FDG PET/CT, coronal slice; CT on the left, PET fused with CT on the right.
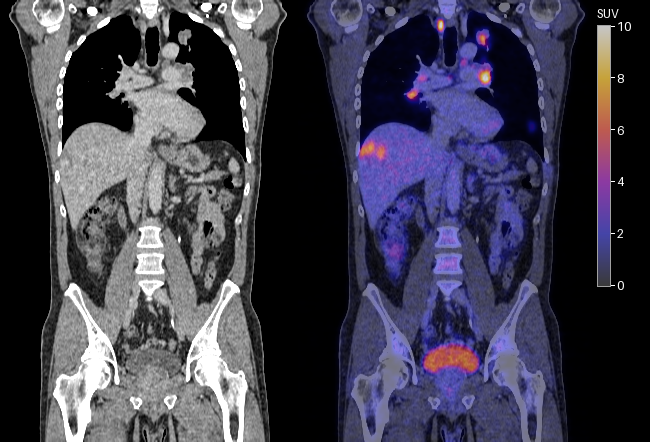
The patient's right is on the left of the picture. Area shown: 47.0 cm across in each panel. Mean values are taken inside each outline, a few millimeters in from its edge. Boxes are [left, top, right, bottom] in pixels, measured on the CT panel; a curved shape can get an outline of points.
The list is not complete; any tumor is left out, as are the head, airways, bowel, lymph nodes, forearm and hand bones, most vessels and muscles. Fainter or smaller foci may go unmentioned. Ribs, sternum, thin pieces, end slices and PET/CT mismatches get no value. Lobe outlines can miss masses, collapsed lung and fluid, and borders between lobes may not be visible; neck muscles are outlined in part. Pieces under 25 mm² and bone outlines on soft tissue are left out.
The plane lies in the middle of the trunk.
[{"structure": "left adrenal gland", "location": "[168, 174, 176, 192]"}, {"structure": "urinary bladder", "location": "[126, 350, 179, 374]", "uptake": "peak SUV 7.2 in this picture"}, {"structure": "liver", "location": "[60, 124, 134, 227] and [142, 152, 151, 169]", "uptake": "SUVmean 2.2"}, {"structure": "left lower lobe", "location": "[197, 105, 245, 160]", "uptake": "SUVmean 0.3"}, {"structure": "right lower lobe", "location": "[62, 101, 131, 139]", "uptake": "SUVmean 0.5"}, {"structure": "right middle lobe", "location": "[64, 90, 112, 106] and [114, 107, 119, 108]"}, {"structure": "left upper lobe", "location": "[169, 13, 239, 113] and [177, 52, 181, 59]", "uptake": "SUVmean 0.4"}, {"structure": "right upper lobe", "location": "[63, 17, 140, 96]", "uptake": "SUVmean 0.4"}, {"structure": "pancreas", "location": "[203, 172, 219, 181]", "uptake": "SUVmean 1.1"}, {"structure": "spleen", "location": "[228, 159, 239, 173]"}, {"structure": "stomach", "location": "[164, 144, 209, 171]", "uptake": "SUVmean 1.7"}, {"structure": "myocardium", "location": "[172, 103, 204, 139]", "uptake": "SUVmean 1.9"}, {"structure": "left atrium", "location": "[136, 88, 181, 128]", "uptake": "SUVmean 1.6"}, {"structure": "right atrium", "location": "[134, 112, 155, 134]", "uptake": "SUVmean 1.6"}, {"structure": "left ventricle", "location": "[173, 109, 194, 130]", "uptake": "SUVmean 1.8"}, {"structure": "aorta", "location": "[149, 167, 162, 213] and [161, 43, 178, 57]", "uptake": "SUVmean 1.9"}, {"structure": "right iliac artery", "location": "[126, 296, 135, 314]"}, {"structure": "left iliac vein", "location": "[154, 287, 169, 304] and [175, 320, 184, 340]", "uptake": "SUVmean 1.3"}, {"structure": "right iliac vein", "location": "[131, 279, 139, 299] and [123, 315, 129, 329]", "uptake": "SUVmean 1.4"}, {"structure": "inferior vena cava", "location": "[127, 125, 152, 222]", "uptake": "SUVmean 1.7"}, {"structure": "portal and splenic vein", "location": "[186, 176, 203, 183]"}, {"structure": "pulmonary artery", "location": "[120, 75, 152, 89] and [163, 67, 178, 80]", "uptake": "SUVmean 1.7"}, {"structure": "left gluteus medius", "location": "[226, 296, 248, 364]", "uptake": "SUVmean 0.7"}, {"structure": "right gluteus medius", "location": "[53, 298, 77, 375]", "uptake": "SUVmean 0.7"}, {"structure": "left gluteus minimus", "location": "outline 222,313 225,313 225,344 236,361 236,366 230,364 218,344 216,331 218,320", "uptake": "SUVmean 0.9"}, {"structure": "right gluteus minimus", "location": "outline 78,315 82,317 86,326 88,338 80,359 65,372 65,367 72,359 79,342", "uptake": "SUVmean 0.9"}, {"structure": "left iliopsoas", "location": "outline 166,230 172,234 190,275 194,306 198,307 201,303 209,302 215,292 219,288 220,290 219,299 213,310 194,334 189,334 184,329 171,299 165,261 166,245 164,236", "uptake": "SUVmean 0.7"}, {"structure": "right iliopsoas", "location": "[83, 236, 133, 338]", "uptake": "SUVmean 0.7"}, {"structure": "left ilium and acetabulum", "location": "outline 226,279 236,285 239,291 235,291 223,305 217,320 215,342 220,353 215,359 205,357 197,364 194,362 190,367 188,381 186,381 189,348 195,335 219,301 222,285", "uptake": "SUVmean 1.4"}, {"structure": "left inferior pubic (ischiopubic) ramus", "location": "[163, 393, 176, 409]", "uptake": "SUVmean 1.3"}, {"structure": "right ilium and acetabulum", "location": "outline 70,283 74,283 80,290 85,308 111,345 115,356 118,383 114,381 114,373 110,368 108,370 104,364 96,360 86,362 81,357 89,345 89,335 83,315 71,298 65,295 65,290", "uptake": "SUVmean 1.3"}, {"structure": "right inferior pubic (ischiopubic) ramus", "location": "[130, 397, 141, 409]", "uptake": "SUVmean 1.1"}, {"structure": "left clavicle", "location": "[202, 4, 209, 10]"}, {"structure": "right clavicle", "location": "[87, 7, 96, 16]"}, {"structure": "left femur", "location": "[194, 354, 246, 441]", "uptake": "SUVmean 0.8"}, {"structure": "right femur", "location": "[53, 360, 110, 441]", "uptake": "SUVmean 0.8"}, {"structure": "left humerus", "location": "[231, 0, 262, 23]", "uptake": "SUVmean 0.4"}, {"structure": "right humerus", "location": "[32, 0, 63, 25]", "uptake": "SUVmean 0.5"}, {"structure": "left scapula", "location": "[237, 21, 250, 29] and [219, 4, 225, 10]"}, {"structure": "right scapula", "location": "[46, 24, 59, 33] and [69, 4, 75, 10]"}, {"structure": "vertebrae (parts of five levels)", "location": "[140, 0, 157, 3] and [142, 6, 155, 18] and [137, 227, 162, 246] and [135, 253, 162, 272] and [139, 281, 162, 295]", "uptake": "SUVmean 2.3"}, {"structure": "right ribs", "location": "[97, 19, 108, 27] and [77, 36, 84, 44] and [65, 51, 70, 61] and [60, 67, 64, 78] and [57, 84, 61, 95] and [56, 99, 61, 109] and [58, 116, 61, 128] and [58, 142, 61, 156] and [55, 172, 58, 183] and [60, 206, 64, 214]"}, {"structure": "left ribs", "location": "[189, 13, 202, 21] and [213, 28, 223, 36] and [229, 45, 235, 55] and [236, 60, 240, 70] and [240, 79, 244, 89] and [240, 97, 244, 109] and [242, 118, 247, 132] and [245, 148, 250, 162] and [244, 184, 248, 194] and [236, 215, 240, 220]"}]
Focal uptake in the lower neck or upper chest, near the midline, at [138, 19, 145, 31]: peak above SUV 10, the top of the scale. A focus of increased uptake lies in the chest, left of the midline, next to the left upper lobe and the pulmonary artery, at [180, 66, 193, 85]; peak above SUV 10, the top of the scale. Focal uptake in the chest, left of the midline, at [179, 32, 189, 46]: peak SUV 7.4 in this picture. Focal uptake in the right lung field, in or next to the right middle lobe, at [108, 88, 119, 100]: peak SUV 7.3 in this picture. A focus of increased uptake lies in the chest, right of the midline, next to the pulmonary artery, at [119, 75, 126, 80]; peak SUV 4.6 in this picture. There is a focus of increased uptake in the chest, left of the midline, next to the pulmonary artery and the aorta (peak SUV 4.2 in this picture), at [162, 60, 168, 65].
There is increased uptake at [61, 140, 87, 160] (peak SUV 7.5 in this picture).